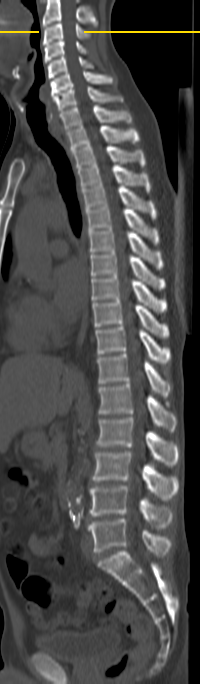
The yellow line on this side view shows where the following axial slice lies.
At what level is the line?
Level: C3.
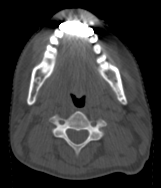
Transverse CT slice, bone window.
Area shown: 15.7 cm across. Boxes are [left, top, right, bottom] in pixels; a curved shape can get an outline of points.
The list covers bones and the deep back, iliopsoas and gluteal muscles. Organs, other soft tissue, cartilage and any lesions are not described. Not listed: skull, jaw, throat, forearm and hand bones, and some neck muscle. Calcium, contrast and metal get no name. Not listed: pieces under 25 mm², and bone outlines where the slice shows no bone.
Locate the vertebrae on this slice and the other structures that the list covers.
C3 vertebra: [49, 111, 106, 154]